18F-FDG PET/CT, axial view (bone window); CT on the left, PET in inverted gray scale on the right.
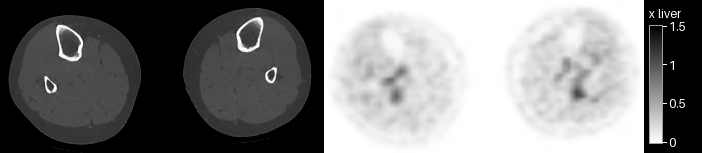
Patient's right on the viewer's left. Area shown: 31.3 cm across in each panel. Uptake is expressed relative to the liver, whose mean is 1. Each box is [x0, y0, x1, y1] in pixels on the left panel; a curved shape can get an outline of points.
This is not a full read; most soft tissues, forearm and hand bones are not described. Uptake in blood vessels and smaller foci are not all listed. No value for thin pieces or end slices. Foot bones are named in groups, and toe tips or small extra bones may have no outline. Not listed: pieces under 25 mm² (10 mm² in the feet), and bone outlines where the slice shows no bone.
The slice passes through the lower legs.
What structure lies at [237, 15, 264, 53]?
Left tibia, mean uptake 0.1 times the liver's.
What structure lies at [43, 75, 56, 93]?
Right fibula.
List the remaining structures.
Right tibia: [56, 23, 82, 62]; mean uptake 0.1 times the liver's
Left fibula: [265, 66, 277, 82]